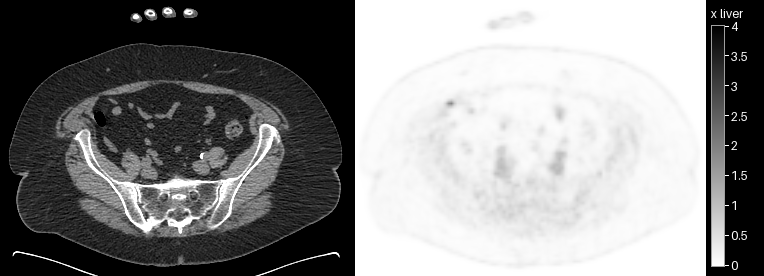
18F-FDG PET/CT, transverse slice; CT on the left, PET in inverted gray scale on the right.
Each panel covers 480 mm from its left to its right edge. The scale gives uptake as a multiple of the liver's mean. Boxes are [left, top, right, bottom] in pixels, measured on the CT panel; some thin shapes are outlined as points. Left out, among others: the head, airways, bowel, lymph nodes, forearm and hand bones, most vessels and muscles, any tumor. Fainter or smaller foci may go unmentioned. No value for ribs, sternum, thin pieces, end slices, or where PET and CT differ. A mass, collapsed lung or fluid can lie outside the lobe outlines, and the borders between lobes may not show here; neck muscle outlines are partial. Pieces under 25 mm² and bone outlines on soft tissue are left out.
Pelvic level.
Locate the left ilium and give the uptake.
Outline 262,124 268,124 277,131 279,143 274,141 263,158 242,180 232,198 230,214 222,223 209,228 208,220 219,202 221,180 236,178 246,169 257,152; mean uptake 0.5 times the liver's.
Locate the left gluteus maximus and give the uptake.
At [227, 194, 269, 227]; mean uptake 0.2 times the liver's.
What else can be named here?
Left deep back muscles: [185, 224, 201, 234]
Right iliac vein: [141, 165, 155, 178]; mean uptake 0.9 times the liver's
Left iliac vein: [193, 161, 209, 173]; mean uptake 1.0 times the liver's
Left gluteus medius: outline 275,145 281,149 281,159 273,180 249,200 236,205 235,199 242,185; mean uptake 0.3 times the liver's
Right gluteus maximus: outline 82,198 91,199 114,210 135,231 124,231 85,211 79,202; mean uptake 0.2 times the liver's
Left iliac artery: [201, 152, 207, 159]
Right ilium: outline 84,129 89,131 92,154 103,170 119,182 135,184 136,204 151,226 147,232 131,222 126,215 121,198 113,187 85,160 79,142 74,138; mean uptake 0.4 times the liver's
Right iliopsoas: [93, 148, 140, 180]; mean uptake 0.2 times the liver's
Sacrum: [136, 175, 220, 232]; mean uptake 0.4 times the liver's
Left iliacus: outline 255,136 258,136 258,146 249,163 236,174 226,175 225,172 232,162 250,146; mean uptake 0.2 times the liver's
Right deep back muscles: [157, 225, 175, 236]; mean uptake 0.3 times the liver's
Left psoas: [207, 148, 226, 167]; mean uptake 0.2 times the liver's
Right iliac artery: [141, 157, 151, 166]
Right gluteus medius: [67, 160, 121, 208]; mean uptake 0.3 times the liver's